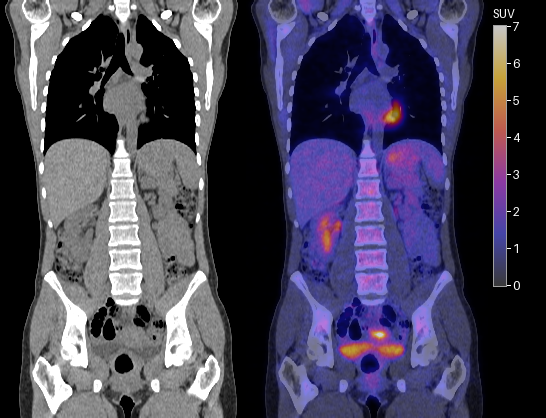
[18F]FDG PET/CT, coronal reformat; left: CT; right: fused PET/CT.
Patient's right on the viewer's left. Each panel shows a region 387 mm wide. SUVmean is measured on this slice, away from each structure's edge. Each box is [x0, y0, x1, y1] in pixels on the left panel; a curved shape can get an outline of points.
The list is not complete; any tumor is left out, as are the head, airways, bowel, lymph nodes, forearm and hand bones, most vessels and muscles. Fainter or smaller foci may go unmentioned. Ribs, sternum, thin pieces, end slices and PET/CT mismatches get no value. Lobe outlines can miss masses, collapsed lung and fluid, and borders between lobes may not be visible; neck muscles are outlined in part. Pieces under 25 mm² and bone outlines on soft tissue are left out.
The plane lies in the middle of the trunk.
Right adrenal gland at [103, 182, 105, 186]. Urinary bladder, [137, 345, 156, 357] and [97, 349, 101, 353], peak SUV 5.7 in this picture. The left kidney is at [155, 189, 172, 216] and [141, 178, 155, 186]. The right kidney is at [64, 206, 90, 252], SUVmean about 2.7. The liver is at [44, 139, 107, 226], SUVmean about 1.8. The left lower lobe is at [136, 92, 195, 151], SUVmean about 0.7. Right lower lobe [43, 81, 117, 153]: SUVmean about 0.4. Left upper lobe [136, 15, 193, 98]: SUVmean about 0.4. Right upper lobe, [50, 15, 117, 85], SUVmean about 0.4. The pancreas is at [162, 180, 173, 188]. The spleen is at [163, 141, 198, 188], SUVmean about 1.7. The stomach is at [138, 142, 172, 175], SUVmean about 2.6. Left atrium [106, 84, 137, 111]: SUVmean about 1.2. Aorta, [126, 111, 136, 153] and [128, 45, 142, 59], SUVmean about 1.2. The left iliac vein is at [142, 285, 151, 306]. Right iliac vein: [99, 285, 109, 305]. The pulmonary artery is at [133, 64, 147, 76] and [110, 75, 119, 80] and [95, 82, 99, 85], SUVmean about 1.1. Left gluteus medius, [192, 281, 221, 353], SUVmean about 0.6. Right gluteus medius, [30, 283, 55, 359], SUVmean about 0.6. Left gluteus minimus [185, 304, 202, 353]: SUVmean about 0.6. The right gluteus minimus is at outline 57,300 61,302 65,309 65,325 58,346 50,355 42,357 44,352 48,350 54,336, SUVmean about 0.8. Left iliopsoas, outline 139,199 145,208 147,224 161,264 162,290 166,291 170,285 181,277 190,277 180,297 166,312 161,312 156,308 144,280 143,244 138,231 141,221 136,211, SUVmean about 0.8. Right iliopsoas outline 103,202 107,204 108,214 107,222 105,223 108,236 107,276 94,305 86,312 68,297 59,279 60,277 65,277 77,285 86,286 84,270 89,260 97,219: SUVmean about 0.8. Left ilium and acetabulum, outline 197,270 202,272 205,278 191,292 184,306 184,323 190,344 186,350 179,351 182,354 182,363 180,365 166,366 164,352 167,344 167,311 183,297, SUVmean about 1.5. Left inferior pubic (ischiopubic) ramus: [150, 379, 158, 391]. Right ilium and acetabulum outline 51,270 67,297 85,313 83,331 86,366 73,365 71,358 75,355 75,349 70,346 69,348 64,348 62,344 68,313 62,298 49,281 44,278 47,272: SUVmean about 1.5. The right inferior pubic (ischiopubic) ramus is at [93, 381, 100, 391]. Sacrum at [114, 298, 137, 305]. The left clavicle is at [161, 9, 170, 18]. Right clavicle: [72, 11, 80, 20]. Left femur, [188, 356, 218, 398] and [175, 343, 191, 359], SUVmean about 0.5. The right femur is at [32, 356, 70, 413] and [60, 343, 76, 361], SUVmean about 0.7. The left humerus is at [192, 0, 220, 23], SUVmean about 0.4. Right humerus [22, 0, 50, 23]: SUVmean about 0.4. Left scapula [205, 60, 212, 108] and [194, 21, 210, 46]: SUVmean about 1.3. Right scapula, outline 46,21 48,22 47,27 41,35 36,37 33,43 36,58 36,104 33,110 29,81 31,24 42,24, SUVmean about 1.4. The vertebrae (parts of 10 levels) are at [114, 0, 128, 3] and [115, 4, 129, 16] and [119, 17, 126, 21] and [114, 141, 127, 156] and [111, 159, 131, 175] and [109, 180, 133, 198] and [108, 201, 136, 220] and [108, 225, 139, 245] and [109, 249, 141, 269] and [109, 272, 141, 293], SUVmean about 2.3. Right ribs at [82, 21, 89, 29] and [62, 37, 67, 44] and [52, 56, 55, 63] and [46, 71, 49, 80] and [43, 86, 47, 95] and [42, 103, 45, 111] and [42, 118, 44, 130] and [40, 139, 43, 149] and [40, 161, 42, 171] and [42, 187, 44, 196] and [48, 219, 51, 226]. Left ribs at [152, 21, 160, 29] and [173, 39, 180, 48] and [188, 58, 192, 65] and [193, 73, 196, 81] and [194, 88, 198, 95] and [195, 101, 198, 110] and [195, 114, 198, 125] and [195, 133, 198, 143] and [197, 154, 199, 164] and [199, 178, 202, 188] and [196, 214, 198, 220].
Increased uptake in or close to the urinary bladder lies at [94, 343, 124, 357] and [132, 345, 156, 355]; brightest of these: peak SUV 5.7 in this picture. On PET there is increased uptake at [76, 221, 80, 226], [77, 231, 83, 248] and [89, 221, 92, 228], in or next to the right kidney (brightest of these: peak SUV 5.1 in this picture).
There is increased uptake outside the named organs at [125, 332, 139, 338] (peak over SUV 7, where the scale ends).